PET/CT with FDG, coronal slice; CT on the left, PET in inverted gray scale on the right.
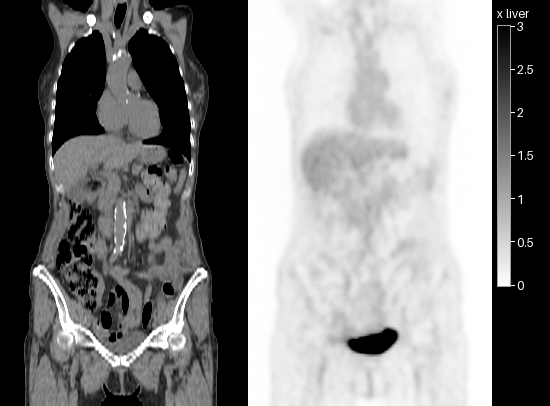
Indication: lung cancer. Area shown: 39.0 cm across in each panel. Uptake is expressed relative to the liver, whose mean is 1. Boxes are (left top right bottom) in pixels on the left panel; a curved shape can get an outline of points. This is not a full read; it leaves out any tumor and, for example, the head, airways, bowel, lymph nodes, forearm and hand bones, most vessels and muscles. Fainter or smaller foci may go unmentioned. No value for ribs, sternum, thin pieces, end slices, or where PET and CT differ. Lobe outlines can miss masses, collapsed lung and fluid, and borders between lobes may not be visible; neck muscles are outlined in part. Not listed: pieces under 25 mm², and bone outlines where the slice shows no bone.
The plane lies in the middle of the trunk.
On this slice:
- Bladder: (104 331 144 352); peak above the display maximum of 3 x liver
- Gallbladder: (68 178 84 199)
- Liver: (54 137 146 193); here 0.9 times the whole liver's mean
- Lower lobe of the left lung: (142 119 190 158); about 0.2 x liver
- Lower lobe of the right lung: (53 119 103 152); about 0.3 x liver
- Middle lobe of the right lung: (55 81 102 124); about 0.2 x liver
- Upper lobe of the left lung: (128 28 188 127); about 0.2 x liver
- Upper lobe of the right lung: (58 31 105 86); about 0.2 x liver
- Pancreas: (97 178 119 202) and (132 166 141 174); about 0.6 x liver
- Stomach with its contents: (138 147 166 161); about 0.8 x liver
- Heart muscle: outline 138,97 152,100 153,103 157,103 159,109 161,122 159,133 157,136 149,136 148,140 143,140 142,136 134,136 133,133 130,133 127,124 126,109 129,112 133,127 136,131 140,131 141,134 150,134 157,127 155,109 149,102 138,102
- Right atrium: (95 91 126 130); about 0.7 x liver
- Left ventricle: (126 100 156 133); about 0.6 x liver
- Aorta: (107 53 131 102) and (114 197 126 246); about 0.8 x liver
- Left external iliac or femoral artery: (154 315 157 321)
- Right common iliac artery: (110 250 118 261)
- Right external iliac artery: (85 312 87 318)
- Left external iliac or femoral vein: (152 322 157 330)
- Right external iliac or femoral vein: (85 319 90 327)
- IVC: (108 134 118 140)
- Portal or splenic vein: (100 172 117 177) and (91 162 96 168)
- Pulmonary artery: (127 72 140 90); about 0.7 x liver
- Left gluteus medius: (193 287 206 330); about 0.3 x liver
- Right gluteus medius: (34 290 45 327); about 0.3 x liver
- Left gluteus minimus: (186 290 198 333); about 0.3 x liver
- Right gluteus minimus: (41 281 54 324); about 0.3 x liver
- Left iliopsoas muscle: (157 297 178 324) and (176 350 189 368); about 0.3 x liver
- Right iliopsoas muscle: (61 290 82 324) and (53 350 68 361); about 0.4 x liver
- Left iliac bone, acetabulum and pubis: outline 195,272 206,272 206,277 198,280 190,290 182,312 183,324 181,327 172,328 167,337 167,346 146,346 139,355 136,355 129,362 127,368 126,364 121,364 122,356 126,356 127,353 132,353 133,350 140,347 152,331 156,331 161,325 170,324 174,309; about 0.5 x liver
- Right pelvic bone: outline 38,265 44,265 44,268 60,290 70,321 74,325 80,325 81,328 89,331 98,344 105,347 109,353 117,356 119,364 111,364 94,346 81,346 80,343 75,343 73,334 69,330 64,330 60,324 59,309 53,296 53,290 41,277 37,277 34,274; about 0.6 x liver
- Left clavicle: (144 12 151 24)
- Right clavicle: (87 16 94 27)
- Left femur: (169 331 184 349)
- Right femur: (57 331 73 346)
- Right ribs: (86 28 91 36) and (69 44 73 52) and (59 66 61 74) and (53 84 56 93) and (52 100 54 108) and (51 116 53 124) and (49 131 51 143) and (50 156 52 171) and (56 184 58 190)
- Left ribs: (149 28 157 36) and (170 47 173 52) and (180 69 181 74) and (185 84 187 93) and (188 103 190 108) and (191 119 194 127) and (190 134 193 146) and (189 159 192 174)